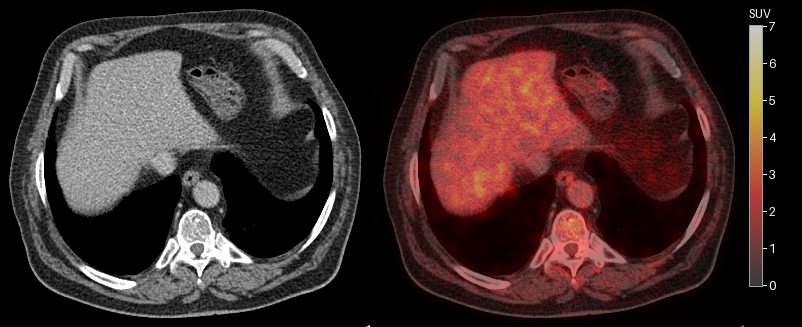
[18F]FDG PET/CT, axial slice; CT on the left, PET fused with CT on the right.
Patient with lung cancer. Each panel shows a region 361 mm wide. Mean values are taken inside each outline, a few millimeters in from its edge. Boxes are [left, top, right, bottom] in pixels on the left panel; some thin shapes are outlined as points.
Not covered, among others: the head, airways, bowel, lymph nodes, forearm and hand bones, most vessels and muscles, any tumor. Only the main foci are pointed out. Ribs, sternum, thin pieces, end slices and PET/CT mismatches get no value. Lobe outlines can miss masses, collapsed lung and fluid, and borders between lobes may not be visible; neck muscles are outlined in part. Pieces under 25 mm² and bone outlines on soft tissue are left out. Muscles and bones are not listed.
Lower chest and upper abdomen.
| Structure | Location | Uptake |
|---|---|---|
| liver | [56, 50, 216, 178] | SUVmean 2.4 |
| left lower lobe | outline 313,104 318,106 324,119 332,155 332,178 324,205 309,232 289,249 275,255 246,252 234,242 223,225 228,201 222,179 214,172 213,159 222,153 232,156 266,195 280,203 299,203 313,192 322,175 322,139 317,134 319,118 | SUVmean 0.4, well below the liver |
| right lower lobe | [45, 139, 179, 274] | SUVmean 0.4, well below the liver |
| stomach | [188, 66, 245, 118] | SUVmean 1.3, below the liver |
| aorta | [193, 179, 219, 206] | SUVmean 1.8, below the liver |
| inferior vena cava | [149, 152, 175, 174] | SUVmean 1.6, below the liver |